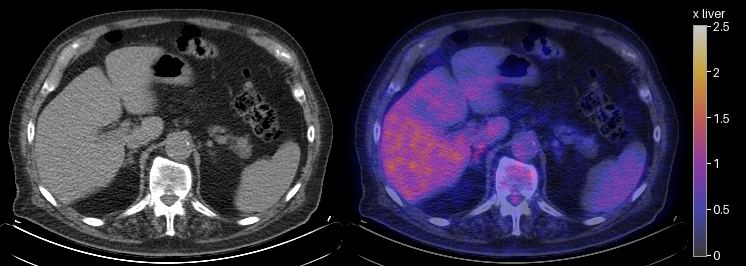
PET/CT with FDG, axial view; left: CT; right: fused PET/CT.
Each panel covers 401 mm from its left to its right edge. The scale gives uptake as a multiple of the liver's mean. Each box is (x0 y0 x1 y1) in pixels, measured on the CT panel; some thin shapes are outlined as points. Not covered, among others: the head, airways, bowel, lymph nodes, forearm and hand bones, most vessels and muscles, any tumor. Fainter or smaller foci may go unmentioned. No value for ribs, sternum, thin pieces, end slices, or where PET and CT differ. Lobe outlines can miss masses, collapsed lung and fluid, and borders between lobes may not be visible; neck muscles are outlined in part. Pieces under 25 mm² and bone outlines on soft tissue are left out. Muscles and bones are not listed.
Abdomen.
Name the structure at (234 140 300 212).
Spleen, about 0.6 x liver.
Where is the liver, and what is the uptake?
At (34 47 163 203); mean uptake on this slice 0.9 times the whole liver's mean.
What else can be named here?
Aorta: (165 133 191 159); about 0.7 x liver
Stomach with its contents: (151 53 192 86); about 0.4 x liver
Right adrenal: (123 149 136 165)
IVC: (125 134 150 148); about 0.8 x liver
Pancreas: (228 135 251 157) and (212 126 223 130); about 0.4 x liver
Portal or splenic vein: (113 121 128 133) and (216 135 227 143)